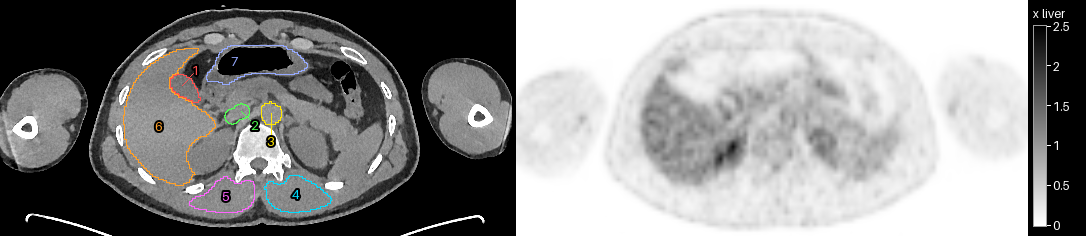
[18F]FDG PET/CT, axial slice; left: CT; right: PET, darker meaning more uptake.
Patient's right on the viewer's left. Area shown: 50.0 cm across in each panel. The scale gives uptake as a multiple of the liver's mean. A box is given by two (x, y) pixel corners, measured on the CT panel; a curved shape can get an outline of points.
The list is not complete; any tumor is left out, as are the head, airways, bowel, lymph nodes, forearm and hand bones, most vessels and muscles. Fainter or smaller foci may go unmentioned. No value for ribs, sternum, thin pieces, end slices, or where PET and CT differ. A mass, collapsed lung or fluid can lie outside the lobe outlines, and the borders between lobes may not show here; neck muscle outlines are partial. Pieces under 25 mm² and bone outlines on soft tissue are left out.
The slice passes through the abdomen.
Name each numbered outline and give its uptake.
1: gallbladder, about 0.2 x liver
2: IVC, about 0.8 x liver
3: aorta, about 0.9 x liver
4: left paraspinal muscles, about 0.2 x liver
5: right paraspinal muscles, about 0.2 x liver
6: liver, mean uptake on this slice 1.0 times the whole liver's mean
7: stomach with its contents, about 0.2 x liver
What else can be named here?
Left adrenal: (287, 115)-(298, 124)
Left kidney: (288, 126)-(331, 168); about 1.1 x liver
Right kidney: (187, 128)-(232, 174); about 1.4 x liver
Pancreas: outline (258, 77) (272, 78) (296, 100) (321, 106) (346, 118) (355, 133) (336, 137) (329, 131) (301, 122) (290, 106) (268, 88) (258, 88) (244, 102) (227, 104) (226, 92) (233, 83); about 0.7 x liver
Spleen: (332, 126)-(381, 179); about 0.8 x liver
Left humerus: (468, 105)-(493, 127); about 0.1 x liver
Right humerus: (12, 115)-(37, 139); about 0.1 x liver
Vertebra: (235, 123)-(283, 182); about 0.7 x liver
Right ribs: (141, 49)-(165, 65) and (118, 87)-(128, 105) and (117, 126)-(122, 146) and (138, 169)-(154, 183) and (188, 184)-(204, 192)
Left ribs: (341, 47)-(367, 63) and (381, 83)-(391, 98) and (389, 115)-(394, 135) and (282, 154)-(290, 166) and (368, 155)-(380, 172) and (324, 182)-(342, 189)
Increased uptake in or close to the right kidney lies at (213, 143)-(219, 151); up to 2.3 x liver.